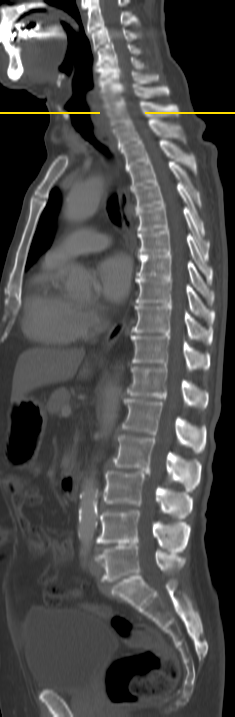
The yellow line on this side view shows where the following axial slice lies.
The slice is at T1.
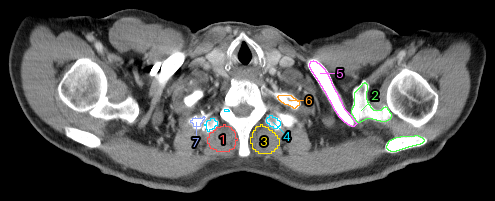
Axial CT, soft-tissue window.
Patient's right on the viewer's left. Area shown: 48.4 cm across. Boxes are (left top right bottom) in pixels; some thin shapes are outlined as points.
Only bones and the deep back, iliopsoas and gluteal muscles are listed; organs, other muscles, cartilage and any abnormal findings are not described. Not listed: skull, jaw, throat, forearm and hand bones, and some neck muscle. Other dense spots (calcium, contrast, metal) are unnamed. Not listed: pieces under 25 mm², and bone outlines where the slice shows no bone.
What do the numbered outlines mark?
1: right deep back muscles
2: left scapula
3: left deep back muscles
4: T2 vertebra
5: left clavicle
6: left 1st rib
7: right 2nd rib
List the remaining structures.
T1 vertebra: (221 81 266 156)
Left 2nd rib: (281 115 292 125)
Right 1st rib: (186 92 202 105)
Right clavicle: (158 53 183 85)
Left humerus: (387 70 437 126)
Right humerus: (58 58 107 112)
Right scapula: (90 96 138 121) and (66 127 99 146)